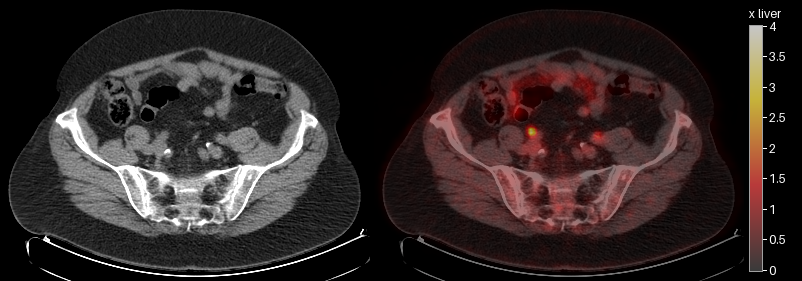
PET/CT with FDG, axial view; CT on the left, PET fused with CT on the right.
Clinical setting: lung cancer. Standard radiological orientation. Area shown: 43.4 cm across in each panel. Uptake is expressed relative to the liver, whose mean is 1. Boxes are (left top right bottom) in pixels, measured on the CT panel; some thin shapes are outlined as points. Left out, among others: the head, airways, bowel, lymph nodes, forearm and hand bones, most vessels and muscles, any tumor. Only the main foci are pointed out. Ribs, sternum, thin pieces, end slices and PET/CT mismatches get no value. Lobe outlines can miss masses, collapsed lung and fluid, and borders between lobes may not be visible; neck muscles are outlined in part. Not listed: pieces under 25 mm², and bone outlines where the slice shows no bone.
Pelvic level.
Anatomy and uptake:
Left iliac artery: (216 135 226 143)
Right iliac artery: (145 133 165 153)
Left iliac vein: (208 146 222 158)
Right iliac vein: (154 145 165 156)
Left deep back muscles: (201 226 219 234)
Right deep back muscles: (155 221 181 232)
Left gluteus maximus: (232 186 302 233); mean uptake 0.3 times the liver's
Right gluteus maximus: (65 181 148 232); mean uptake 0.4 times the liver's
Left gluteus medius: outline 317,135 323,138 325,149 322,159 309,176 278,186 258,198 252,198 255,187 266,175 298,159; mean uptake 0.3 times the liver's
Right gluteus medius: outline 53,139 60,139 82,159 114,177 121,184 123,194 113,194 96,184 62,173 52,154; mean uptake 0.4 times the liver's
Right gluteus minimus: (66 135 87 157)
Left iliopsoas: (227 119 299 164); mean uptake 0.3 times the liver's
Right iliopsoas: (84 127 149 164); mean uptake 0.4 times the liver's
Left ilium: outline 302,111 315,118 315,126 305,129 302,144 294,154 260,175 242,210 235,218 230,219 227,206 241,167 265,166 281,159 297,139; mean uptake 0.6 times the liver's
Right ilium: outline 73,108 82,136 96,154 116,166 132,166 136,169 136,175 146,195 146,214 142,216 133,207 117,172 80,148 71,131 56,121 59,115; mean uptake 0.7 times the liver's
Sacrum: (136 167 240 228); mean uptake 0.5 times the liver's
There is increased uptake outside the named organs at (154 128 161 135) (peak uptake 3.4 times the liver's mean).